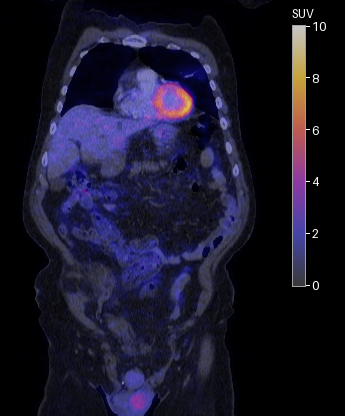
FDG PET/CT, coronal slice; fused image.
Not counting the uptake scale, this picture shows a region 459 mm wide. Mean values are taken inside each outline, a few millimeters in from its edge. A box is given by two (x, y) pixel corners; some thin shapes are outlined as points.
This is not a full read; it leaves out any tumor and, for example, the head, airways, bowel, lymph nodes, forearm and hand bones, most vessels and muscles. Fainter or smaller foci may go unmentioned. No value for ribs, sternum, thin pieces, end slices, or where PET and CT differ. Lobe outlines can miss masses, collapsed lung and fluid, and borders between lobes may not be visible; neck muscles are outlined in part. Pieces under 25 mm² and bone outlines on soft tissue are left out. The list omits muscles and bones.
The plane lies in the front part of the trunk.
Anatomy and uptake:
- Gallbladder: (49, 176)-(65, 190); mean SUV 0.5
- Liver: (47, 105)-(154, 179); mean SUV 1.8
- Middle lobe of the right lung: (61, 81)-(115, 113); mean SUV 0.5
- Upper lobe of the left lung: (139, 47)-(215, 115); mean SUV 0.7
- Upper lobe of the right lung: (72, 43)-(134, 85); mean SUV 0.4
- Pancreas: (129, 161)-(166, 177); mean SUV 0.7
- Stomach with its contents: (151, 124)-(177, 151) and (101, 142)-(126, 177); mean SUV 1.5
- Heart muscle: (148, 82)-(191, 119); mean SUV 4.7
- Right atrium: (113, 86)-(123, 111)
- Left ventricle: (160, 88)-(185, 113); mean SUV 3.4
- Right ventricle: (122, 75)-(160, 121); mean SUV 1.8
- Pulmonary artery: (137, 69)-(154, 76)